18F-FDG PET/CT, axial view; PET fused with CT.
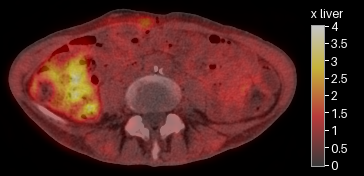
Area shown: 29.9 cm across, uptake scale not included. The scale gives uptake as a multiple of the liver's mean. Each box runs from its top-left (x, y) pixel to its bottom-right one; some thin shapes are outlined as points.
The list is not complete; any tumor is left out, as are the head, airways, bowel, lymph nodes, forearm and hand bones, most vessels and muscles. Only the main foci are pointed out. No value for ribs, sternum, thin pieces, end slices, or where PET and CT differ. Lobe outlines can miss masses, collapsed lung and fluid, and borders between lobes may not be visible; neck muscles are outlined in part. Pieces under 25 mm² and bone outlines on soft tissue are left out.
Lower abdomen, at the iliac crests.
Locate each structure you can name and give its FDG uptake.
Outlined structures:
Left common iliac artery: (160, 64) to (171, 74)
Right common iliac artery: (148, 64) to (156, 70)
Left deep back muscles: (164, 129) to (220, 163); mean uptake 0.8 times the liver's
Right deep back muscles: (87, 130) to (147, 163); mean uptake 0.7 times the liver's
Left psoas: (184, 78) to (206, 108); mean uptake 0.7 times the liver's
Right psoas: (101, 78) to (123, 113); mean uptake 0.8 times the liver's
Right ilium: (33, 101) to (66, 123)
Vertebrae (parts of two levels): (127, 75) to (177, 96) and (167, 114) to (184, 129) and (125, 115) to (140, 131) and (161, 121) to (177, 137) and (130, 123) to (147, 139) and (153, 143) to (158, 157)
There is also increased uptake at (44, 56) to (98, 117) (peak uptake 3.6 times the liver's mean), outside the named organs.